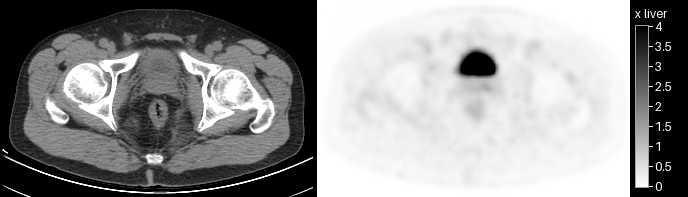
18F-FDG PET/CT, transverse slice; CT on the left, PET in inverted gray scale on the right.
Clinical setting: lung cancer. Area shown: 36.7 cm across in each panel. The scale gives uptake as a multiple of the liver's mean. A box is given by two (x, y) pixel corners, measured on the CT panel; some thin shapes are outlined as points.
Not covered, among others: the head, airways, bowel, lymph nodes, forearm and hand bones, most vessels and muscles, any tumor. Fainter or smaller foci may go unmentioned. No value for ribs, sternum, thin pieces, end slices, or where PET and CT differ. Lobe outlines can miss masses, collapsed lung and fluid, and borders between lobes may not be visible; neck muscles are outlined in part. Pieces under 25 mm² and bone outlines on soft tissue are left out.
Pelvic level.
The urinary bladder is at (138, 49)-(179, 78), peak over 4 x liver, where the scale ends. The left femoral artery is at (213, 41)-(222, 50). Right femoral artery at (99, 39)-(107, 46). The left femoral vein is at (204, 45)-(214, 56). Right femoral vein at (106, 42)-(115, 53). The left gluteus maximus is at (169, 126)-(286, 171), mean uptake 0.2 times the liver's. Right gluteus maximus (28, 118)-(135, 171): mean uptake 0.2 times the liver's. Right gluteus medius, (28, 77)-(49, 118), mean uptake 0.4 times the liver's. Right gluteus minimus: (50, 96)-(54, 101). The left iliopsoas is at (218, 46)-(252, 72), mean uptake 0.3 times the liver's. The right iliopsoas is at (66, 40)-(100, 57), mean uptake 0.3 times the liver's. Left hip bone around the acetabulum, outline (183, 54) (203, 63) (220, 66) (220, 71) (208, 80) (206, 91) (232, 111) (200, 131) (198, 126) (204, 110) (202, 83) (197, 75) (187, 69), mean uptake 0.4 times the liver's. The right hip bone around the acetabulum is at outline (134, 54) (137, 56) (133, 65) (116, 78) (111, 101) (113, 129) (80, 105) (97, 100) (110, 82) (110, 74) (100, 67) (99, 62) (123, 59), mean uptake 0.5 times the liver's. The coccyx or lowest sacrum is at (146, 155)-(162, 163). Left femur (211, 69)-(273, 131): mean uptake 0.1 times the liver's. Right femur (63, 63)-(107, 104) and (47, 100)-(66, 122): mean uptake 0.2 times the liver's.